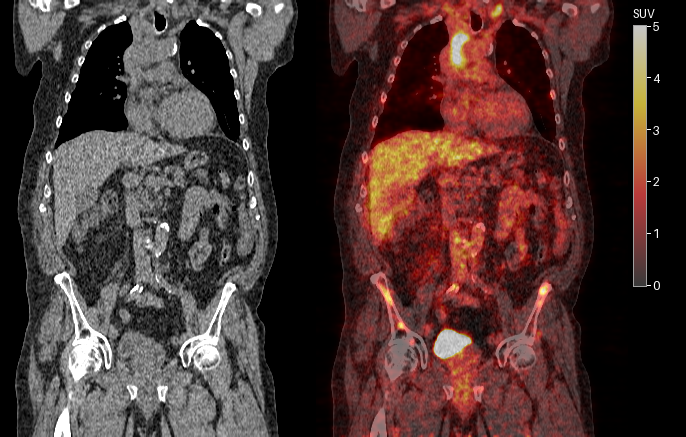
[18F]FDG PET/CT, coronal slice; left: CT; right: fused PET/CT.
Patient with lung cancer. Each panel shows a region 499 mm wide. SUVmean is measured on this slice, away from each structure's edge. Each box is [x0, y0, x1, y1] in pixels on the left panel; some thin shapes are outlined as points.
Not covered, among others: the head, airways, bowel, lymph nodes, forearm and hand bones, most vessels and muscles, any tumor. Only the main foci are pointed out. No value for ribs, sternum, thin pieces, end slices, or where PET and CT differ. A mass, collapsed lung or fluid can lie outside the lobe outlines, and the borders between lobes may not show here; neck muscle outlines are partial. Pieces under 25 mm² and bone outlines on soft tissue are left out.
The plane lies in the middle of the trunk.
On this slice:
Urinary bladder: [117, 330, 163, 361]; peak over SUV 5, where the scale ends
Gallbladder: [76, 188, 97, 211]; SUVmean about 1.9, below the liver
Right kidney: [96, 234, 106, 243]
Liver: outline 86,131 112,131 113,133 130,131 154,143 178,144 182,146 182,151 168,157 158,158 148,164 132,164 128,157 122,158 102,183 96,187 83,188 76,195 76,217 72,221 64,243 58,245 54,228 53,154 59,144 70,141; SUVmean about 2.7
Right lower lobe: [55, 103, 126, 145]; SUVmean about 0.4, well below the liver
Right middle lobe: [69, 77, 126, 121]; SUVmean about 0.7, well below the liver
Left upper lobe: [180, 21, 239, 138]; SUVmean about 0.5, well below the liver
Right upper lobe: [80, 21, 131, 80]; SUVmean about 0.5, well below the liver
Pancreas: [136, 173, 158, 211] and [172, 167, 187, 187] and [165, 167, 172, 172] and [159, 174, 165, 177]; SUVmean about 1.2, below the liver
Stomach: [183, 150, 208, 170]; SUVmean about 1.0, well below the liver
Myocardium: outline 186,88 194,88 206,96 211,105 213,121 211,127 201,134 179,138 178,136 171,136 163,130 162,124 173,131 192,131 203,126 206,119 204,105 195,95 172,97 175,92; SUVmean about 1.1, below the liver
Left atrium: [140, 90, 170, 123]
Right atrium: [127, 101, 153, 130]; SUVmean about 1.5, below the liver
Left ventricle: [163, 96, 205, 130]; SUVmean about 1.5, below the liver
Aorta: [148, 41, 175, 61] and [153, 221, 168, 254]; SUVmean about 2.0, below the liver
Left iliac artery: outline 157,270 162,278 175,287 175,292 168,292 157,280; SUVmean about 1.3, below the liver
Left external iliac or femoral artery: [179, 332, 185, 342]
Right iliac artery: [124, 285, 140, 301] and [110, 324, 114, 327]
Left iliac vein: [143, 268, 159, 290]
Left external iliac vein: [171, 336, 178, 344]
Right common iliac vein: [134, 268, 144, 284]; SUVmean about 1.8, below the liver
Right iliac vein: [108, 328, 117, 338]
Inferior vena cava: [133, 229, 148, 265] and [133, 129, 148, 138]; SUVmean about 2.2, below the liver
Portal and splenic vein: [151, 176, 173, 187] and [122, 158, 128, 164]; SUVmean about 1.3, below the liver
Pulmonary artery: [141, 62, 173, 80]; SUVmean about 2.1, below the liver
Right gluteus medius: [39, 296, 61, 348]; SUVmean about 0.6
Left gluteus minimus: [222, 298, 237, 342]; SUVmean about 0.6
Right gluteus minimus: outline 61,289 67,296 72,323 67,340 54,352 55,343 63,327; SUVmean about 0.6
Left iliopsoas: [181, 289, 221, 335] and [212, 358, 229, 397]; SUVmean about 0.6
Right iliopsoas: [74, 281, 116, 333] and [74, 386, 79, 398]; SUVmean about 0.5
Left ilium and acetabulum: outline 227,281 234,283 235,288 226,300 221,313 218,338 216,342 208,342 201,346 197,352 190,356 188,365 184,367 180,357 180,349 184,341 207,331 221,303 222,291; SUVmean about 0.8 away from the focus
Left inferior pubic (ischiopubic) ramus: [157, 384, 167, 400]; SUVmean about 1.5
Right ilium and acetabulum: outline 62,272 68,274 73,295 86,322 106,339 111,351 111,361 107,368 105,367 102,353 96,353 92,348 90,350 87,348 75,348 72,344 76,335 72,309 67,294 54,280 55,276; SUVmean about 0.9
Right inferior pubic (ischiopubic) ramus: [126, 384, 135, 398]
Left clavicle: [221, 0, 228, 1]
Left femur: [193, 345, 219, 368]; SUVmean about 0.5
Right femur: [68, 345, 100, 380] and [54, 407, 70, 436] and [68, 392, 70, 398]; SUVmean about 0.4
Left humerus: [275, 4, 282, 12]
Right humerus: [29, 0, 50, 10]; SUVmean about 0.5
Left scapula: [246, 4, 259, 14]
Right scapula: [65, 0, 78, 7]
Right ribs: [115, 15, 125, 23] and [97, 24, 104, 31] and [85, 41, 90, 48] and [77, 56, 83, 65] and [72, 75, 76, 82] and [65, 92, 69, 102] and [56, 116, 61, 127] and [46, 150, 50, 160] and [44, 184, 50, 196] and [39, 203, 44, 211]
Left ribs: [197, 19, 208, 27] and [216, 32, 221, 38] and [226, 51, 231, 57] and [230, 69, 235, 76] and [235, 90, 238, 98] and [239, 114, 243, 123] and [243, 139, 248, 149] and [249, 171, 252, 185] and [251, 197, 255, 207]
On PET there is increased uptake at [118, 330, 154, 357], in or next to the urinary bladder (peak over SUV 5, where the scale ends).
An area of increased uptake lies in the chest, right of the midline, covering [135, 32, 151, 67]; peak over SUV 5, where the scale ends. Focal uptake in the left ilium, at [225, 289, 229, 292]: peak SUV 4.9 in this picture. There is a focus of increased uptake in the lower neck, left of the midline (peak SUV 4.7 in this picture), at [177, 6, 184, 14].